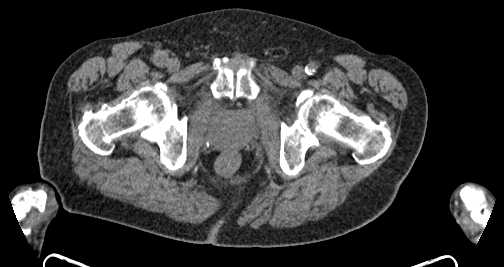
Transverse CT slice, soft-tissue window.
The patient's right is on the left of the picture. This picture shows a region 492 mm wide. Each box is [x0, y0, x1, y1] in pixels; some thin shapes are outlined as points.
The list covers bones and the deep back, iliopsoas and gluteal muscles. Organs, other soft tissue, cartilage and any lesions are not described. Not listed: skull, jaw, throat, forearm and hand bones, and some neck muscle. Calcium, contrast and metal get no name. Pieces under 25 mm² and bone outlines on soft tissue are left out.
Pelvic level.
Structures:
- Left acetabulum and ischium: [280, 120, 317, 176]
- Left pubic body: [237, 62, 257, 99]
- Left acetabulum: [300, 91, 310, 98]
- Right acetabulum and ischium: [143, 114, 187, 170]
- Right pubic body: [211, 59, 233, 98]
- Left femur: [298, 95, 391, 164]
- Right femur: [78, 85, 171, 154]
- Left gluteus maximus: [246, 166, 365, 225]
- Right gluteus maximus: [78, 157, 214, 221]
- Left iliopsoas: [325, 69, 356, 104]
- Right iliopsoas: [120, 60, 150, 87]